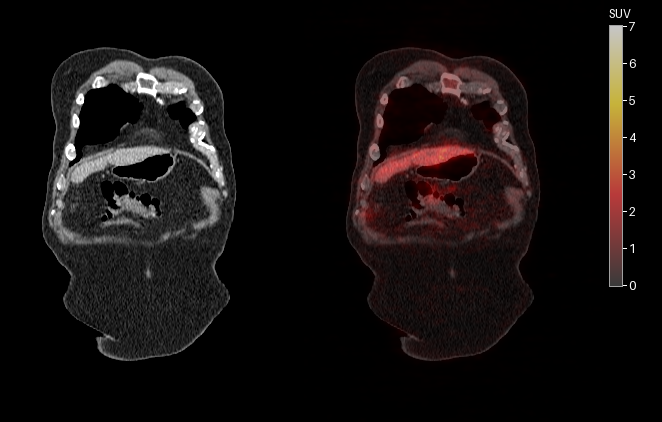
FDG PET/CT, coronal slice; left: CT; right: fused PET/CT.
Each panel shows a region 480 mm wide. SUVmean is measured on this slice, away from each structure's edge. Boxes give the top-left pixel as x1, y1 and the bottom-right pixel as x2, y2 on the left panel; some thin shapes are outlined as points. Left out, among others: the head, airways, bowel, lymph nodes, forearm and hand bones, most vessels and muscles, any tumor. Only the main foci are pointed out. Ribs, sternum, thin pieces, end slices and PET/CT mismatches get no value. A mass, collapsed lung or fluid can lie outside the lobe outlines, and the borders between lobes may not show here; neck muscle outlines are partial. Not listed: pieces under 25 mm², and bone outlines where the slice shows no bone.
The plane lies in the front part of the trunk.
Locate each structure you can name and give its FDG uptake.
Anatomy and uptake:
Liver: outline 139,146 154,146 165,150 167,153 150,155 123,166 115,166 107,162 103,170 90,173 81,183 72,183 70,181 70,176 74,169 82,163 102,158 122,148 126,150 127,148 138,148; SUVmean about 2.2
Right middle lobe: x1=70 y1=99 x2=140 y2=164; SUVmean about 0.2, well below the liver
Left upper lobe: x1=169 y1=103 x2=194 y2=127
Right upper lobe: x1=85 y1=86 x2=132 y2=98
Stomach: x1=112 y1=154 x2=175 y2=183; SUVmean about 0.5, well below the liver
Sternum: x1=136 y1=73 x2=157 y2=95
Right ribs: x1=92 y1=77 x2=100 y2=87 and x1=77 y1=94 x2=83 y2=104 and x1=73 y1=114 x2=78 y2=127 and x1=65 y1=144 x2=71 y2=157